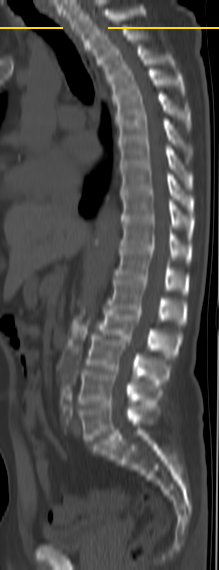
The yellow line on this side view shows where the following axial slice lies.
Level: T2.
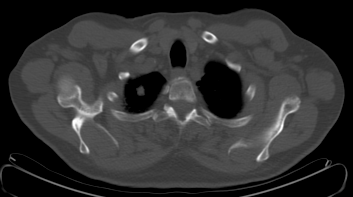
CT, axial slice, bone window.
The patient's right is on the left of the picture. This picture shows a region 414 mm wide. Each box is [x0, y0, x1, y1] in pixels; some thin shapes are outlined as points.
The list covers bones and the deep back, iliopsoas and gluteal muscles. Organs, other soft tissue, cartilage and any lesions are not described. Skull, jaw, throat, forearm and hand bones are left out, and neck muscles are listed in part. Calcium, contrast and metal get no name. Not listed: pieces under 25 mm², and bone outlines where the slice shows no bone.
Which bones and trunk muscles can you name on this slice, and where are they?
| Structure | Location |
|---|---|
| part of T1 | [174, 77, 182, 82] |
| T2 | [169, 80, 195, 101] |
| part of T3 | outline 167,107 171,107 176,118 182,122 195,109 198,115 206,119 209,126 192,119 181,125 172,116 155,121 153,117 157,112 164,112 |
| left rib 1 | [226, 61, 240, 71] |
| left rib 2 | [246, 86, 254, 99] |
| left rib 3 | outline 202,110 223,120 236,120 248,116 249,119 242,125 228,126 215,120 210,120 |
| right rib 1 | [119, 72, 129, 79] |
| right rib 2 | [108, 92, 117, 101] and [163, 87, 167, 93] |
| right rib 3 | [112, 110, 154, 121] |
| left clavicle | [202, 32, 217, 43] |
| right clavicle | [129, 38, 147, 54] |
| right humerus | [56, 74, 79, 94] |
| left scapula | outline 290,94 299,98 299,107 285,117 282,131 271,142 265,159 257,160 260,150 257,144 230,149 239,139 247,139 266,127 282,98 |
| right scapula | outline 78,88 89,102 100,95 104,96 101,111 86,121 80,130 88,152 80,150 79,138 71,127 75,111 71,107 62,106 57,99 59,93 68,95 |
| left paraspinal muscles | [185, 123, 210, 145] |
| right paraspinal muscles | [147, 121, 176, 145] |